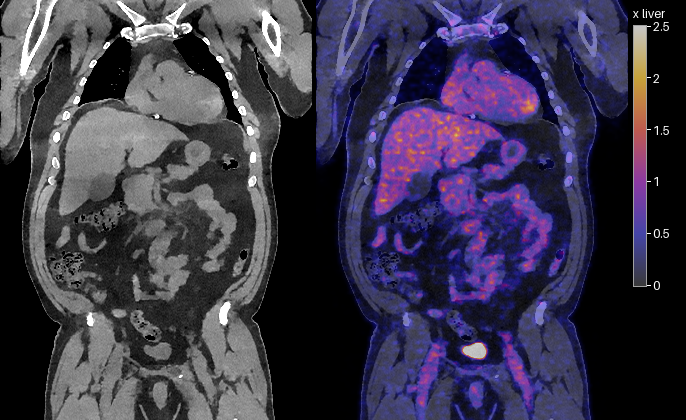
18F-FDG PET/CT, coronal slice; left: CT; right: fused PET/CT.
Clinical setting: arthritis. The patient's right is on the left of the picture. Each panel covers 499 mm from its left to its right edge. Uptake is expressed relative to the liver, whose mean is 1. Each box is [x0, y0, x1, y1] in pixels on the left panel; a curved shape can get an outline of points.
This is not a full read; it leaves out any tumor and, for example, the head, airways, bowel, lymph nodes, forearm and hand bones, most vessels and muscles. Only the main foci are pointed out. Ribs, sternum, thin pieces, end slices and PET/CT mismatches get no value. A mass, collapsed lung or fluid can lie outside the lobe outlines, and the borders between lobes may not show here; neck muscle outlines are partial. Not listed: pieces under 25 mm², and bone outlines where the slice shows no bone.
The plane lies in the middle of the trunk.
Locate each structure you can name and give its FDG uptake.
The urinary bladder is at [144, 342, 170, 358], peak above 2.5 times the liver's mean, the top of the scale. Gallbladder [89, 171, 114, 199]: mean uptake 0.2 times the liver's. Liver, [58, 106, 185, 215], mean uptake on this slice 1.0 times the whole liver's mean. Right middle lobe [79, 72, 127, 104]: mean uptake 0.2 times the liver's. The left upper lobe is at outline 187,34 193,34 205,41 209,51 218,60 228,80 233,103 240,114 242,123 226,115 229,109 225,104 221,86 187,63 182,52 175,44 174,40, mean uptake 0.2 times the liver's. Right upper lobe [90, 37, 130, 74]: mean uptake 0.2 times the liver's. Pancreas, [126, 169, 153, 214] and [166, 164, 196, 179], mean uptake 0.8 times the liver's. Stomach [185, 139, 210, 166]: mean uptake 0.7 times the liver's. Myocardium [169, 75, 221, 121]: mean uptake 0.8 times the liver's. The right atrium is at [124, 75, 153, 114], mean uptake 1.0 times the liver's. Left ventricle [183, 81, 215, 114]: mean uptake 1.0 times the liver's. Right ventricle, [154, 65, 185, 121], mean uptake 0.8 times the liver's. The aorta is at [140, 56, 160, 95], mean uptake 0.8 times the liver's. The left external iliac or femoral artery is at [195, 347, 205, 365]. Right external iliac or femoral artery at [107, 344, 121, 373]. Left femoral vein [192, 357, 201, 371]: mean uptake 1.0 times the liver's. Right femoral vein: [112, 355, 121, 373]. The portal and splenic vein is at [163, 176, 172, 181] and [126, 146, 131, 149] and [150, 176, 154, 180]. Pulmonary artery at [157, 61, 174, 70]. Left iliopsoas, [202, 299, 225, 370], mean uptake 0.2 times the liver's. Right iliopsoas [89, 315, 112, 380]: mean uptake 0.2 times the liver's. Left ilium, [219, 301, 230, 323], mean uptake 0.4 times the liver's. The right ilium is at [86, 311, 92, 325]. Left clavicle, outline 186,0 187,1 179,14 176,24 173,25 166,19 166,15 174,11, mean uptake 0.6 times the liver's. The right clavicle is at outline 116,0 120,0 143,16 144,19 139,25 133,24 132,20 121,9, mean uptake 0.6 times the liver's. Left femur at [232, 416, 238, 419]. Left humerus, [262, 4, 280, 55], mean uptake 0.3 times the liver's. Right humerus [21, 0, 55, 73]: mean uptake 0.3 times the liver's. The sternum is at [136, 21, 173, 40]. Right ribs at [121, 27, 134, 40] and [103, 42, 109, 49] and [90, 60, 95, 66] and [80, 77, 85, 84] and [74, 96, 79, 103] and [63, 111, 68, 119] and [53, 132, 59, 141] and [51, 157, 58, 168] and [48, 177, 51, 184]. The left ribs are at [180, 24, 191, 33] and [202, 37, 208, 44] and [216, 56, 222, 61] and [225, 72, 231, 79] and [232, 91, 236, 98] and [238, 106, 245, 114] and [247, 126, 252, 134] and [250, 152, 254, 161] and [249, 175, 255, 185].